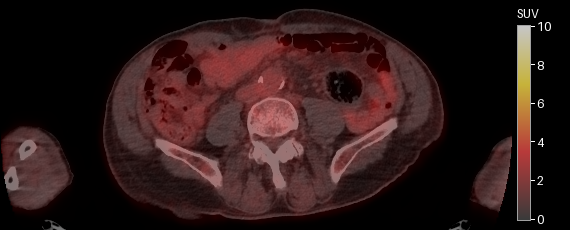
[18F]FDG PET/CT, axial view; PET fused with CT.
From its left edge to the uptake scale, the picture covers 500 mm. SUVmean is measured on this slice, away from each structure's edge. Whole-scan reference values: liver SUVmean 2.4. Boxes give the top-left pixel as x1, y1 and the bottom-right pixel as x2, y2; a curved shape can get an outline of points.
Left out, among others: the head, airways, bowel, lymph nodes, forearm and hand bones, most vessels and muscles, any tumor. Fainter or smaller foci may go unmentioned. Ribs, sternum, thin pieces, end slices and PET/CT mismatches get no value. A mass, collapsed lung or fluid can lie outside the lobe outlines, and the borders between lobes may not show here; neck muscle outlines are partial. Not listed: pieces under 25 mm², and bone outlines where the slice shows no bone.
Lower abdomen, at the iliac crests.
| Structure | Location | Uptake |
|---|---|---|
| aorta | x1=261 y1=67 x2=283 y2=92 | SUVmean 2.0, below the liver |
| inferior vena cava | x1=238 y1=84 x2=260 y2=102 | SUVmean 1.9, below the liver |
| left deep back muscles | x1=285 y1=159 x2=329 y2=207 | SUVmean 1.0 |
| right deep back muscles | x1=224 y1=159 x2=271 y2=210 | SUVmean 0.9 |
| left gluteus medius | x1=349 y1=144 x2=386 y2=172 | SUVmean 0.7 |
| right gluteus medius | x1=160 y1=156 x2=202 y2=183 | SUVmean 0.7 |
| left psoas | x1=304 y1=99 x2=341 y2=137 | SUVmean 0.7 |
| right psoas | x1=207 y1=102 x2=241 y2=145 | SUVmean 0.7 |
| left ilium | outline 392,118 396,118 396,126 383,138 360,150 334,182 330,168 337,151 | SUVmean 1.4 |
| right ilium | outline 156,138 213,161 220,173 220,186 216,187 183,161 165,154 154,143 | SUVmean 1.5 |
| vertebrae (parts of two levels) | x1=247 y1=98 x2=298 y2=136 and x1=254 y1=141 x2=295 y2=187 and x1=294 y1=142 x2=302 y2=154 | SUVmean 1.8 |